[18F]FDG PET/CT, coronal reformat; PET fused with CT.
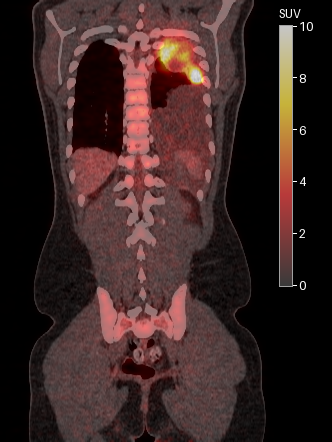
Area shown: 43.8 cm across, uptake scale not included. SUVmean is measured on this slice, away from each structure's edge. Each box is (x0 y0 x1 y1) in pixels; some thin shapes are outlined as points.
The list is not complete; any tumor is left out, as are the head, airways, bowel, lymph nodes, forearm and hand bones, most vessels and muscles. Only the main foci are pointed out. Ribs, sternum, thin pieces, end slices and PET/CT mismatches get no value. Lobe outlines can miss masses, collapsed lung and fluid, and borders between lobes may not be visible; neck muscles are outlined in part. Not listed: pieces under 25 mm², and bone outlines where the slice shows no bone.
The plane lies in the back part of the trunk.
Liver, (74 148 115 194), mean SUV 2.0. The lower lobe of the left lung is at (151 58 186 108). The lower lobe of the right lung is at (73 52 122 154), mean SUV 0.6, well below the liver. The upper lobe of the right lung is at outline 93,43 108,45 113,47 115,51 96,57 79,72 79,64 88,47. The spleen is at (176 152 200 177), mean SUV 2.0, similar to the liver. Left paraspinal muscles (145 215 186 308) and (143 0 163 33): mean SUV 0.8. Right paraspinal muscles, (97 212 139 306) and (115 2 137 33) and (88 219 94 229), mean SUV 0.8. Left gluteus maximus (165 302 241 441): mean SUV 0.6. The right gluteus maximus is at (46 305 122 441), mean SUV 0.6. Left gluteus medius: (187 294 195 312). Right gluteus medius (87 296 98 327): mean SUV 0.8. The left iliac bone is at (168 285 186 338), mean SUV 2.3. Right iliac bone, (96 287 116 342), mean SUV 2.3. Sacrum (114 303 172 340): mean SUV 2.6. Left scapula outline 222,0 235,1 230,4 227,14 217,26 215,34 218,64 217,85 215,85 217,60 214,36 210,29 201,25 201,22 203,24 214,23 222,6: mean SUV 0.8. Right scapula at outline 46,11 51,11 55,23 60,30 70,30 72,26 75,26 74,31 62,37 59,56 60,83 58,76 60,36 49,20. Vertebrae (parts of 17 levels) (139 4 142 12) and (137 21 141 29) and (118 26 125 31) and (151 28 159 36) and (128 32 147 42) and (120 43 133 51) and (140 43 150 50) and (126 56 145 72) and (126 75 145 89) and (126 90 147 104) and (126 107 148 119) and (128 122 147 136) and (128 137 148 153) and (126 155 132 168) and (142 155 151 166) and (124 174 132 186) and (144 174 153 184) and outline 130,191 138,208 137,218 134,219 134,222 133,212 130,206 125,203 123,205 122,203 119,205 115,203 115,200 125,200 and outline 146,191 154,199 163,197 164,200 163,203 150,204 147,210 147,220 144,218 142,211 142,202 and (149 212 153 224) and (128 214 131 224) and (130 221 151 242) and (126 238 128 244) and (152 238 155 244) and (138 245 143 259) and (139 268 144 282) and (140 288 144 299): mean SUV 3.1. Right ribs at outline 100,26 108,26 110,31 93,33 92,35 86,36 82,40 81,37 85,32 92,30 93,28 99,28 and (105 39 119 46) and (74 45 87 55) and (120 54 125 63) and (70 62 78 72) and (123 69 125 78) and (67 79 75 89) and (68 97 73 108) and (67 118 72 130) and (123 120 125 124) and (123 135 126 143) and (67 144 71 156) and (118 155 123 166) and (69 170 73 181) and (114 182 123 190) and (79 195 83 205). Left ribs at (161 28 197 40) and (152 41 162 48) and (193 47 203 55) and (146 54 152 65) and (200 62 207 70) and (146 71 147 78) and (201 77 209 87) and (203 94 209 106) and (205 114 210 126) and (149 135 152 141) and (209 140 213 153) and (152 155 158 166) and (205 169 209 181) and (154 178 163 186) and (197 191 202 199).
An area of increased uptake lies in the chest, left of the midline, next to the lower lobe of the left lung and a left rib, covering (153 36 203 85); peak above the display maximum of SUV 10. There is a focus of increased uptake in the chest, left of the midline, next to the spine and a left rib (SUV up to 3.0 here), at (144 64 151 70). Uptake next to a vertebra can come from degenerative change or muscle, though infection, inflammation or a tumor can look alike.